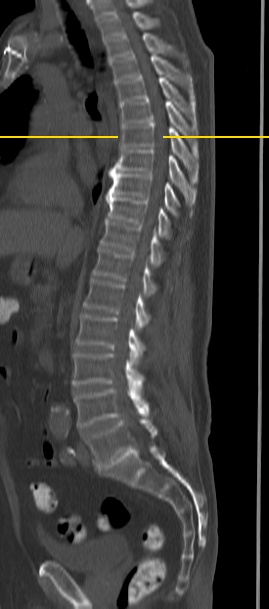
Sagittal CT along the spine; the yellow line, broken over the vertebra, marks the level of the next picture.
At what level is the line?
The line crosses the T7 vertebral body.
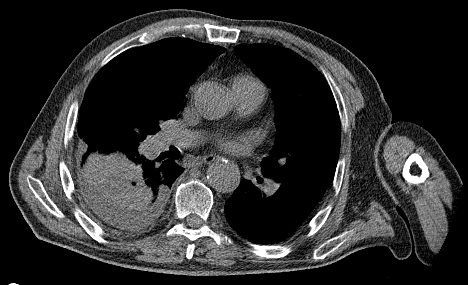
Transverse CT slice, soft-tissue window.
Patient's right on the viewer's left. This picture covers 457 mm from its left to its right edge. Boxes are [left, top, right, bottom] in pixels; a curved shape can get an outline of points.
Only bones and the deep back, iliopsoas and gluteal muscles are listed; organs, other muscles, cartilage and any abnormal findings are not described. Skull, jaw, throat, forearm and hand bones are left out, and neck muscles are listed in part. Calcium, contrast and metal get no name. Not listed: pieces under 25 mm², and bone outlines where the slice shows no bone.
The part of T6 is at [187, 244, 193, 258]. T7 at [176, 180, 212, 219] and [167, 225, 226, 244]. Left rib 4: outline 325,74 330,77 341,94 346,111 346,130 342,126 336,100. Left rib 5: [333, 160, 344, 193]. Left rib 6 at [308, 207, 329, 235]. Left rib 7 at [250, 244, 289, 256]. Right rib 4: [102, 34, 146, 64]. The right rib 5 is at [65, 103, 76, 146]. The right rib 6 is at [60, 163, 73, 198]. Right rib 7 at outline 77,211 81,211 101,228 101,238 106,241 97,241 88,233 80,224 76,216. Sternum at [205, 24, 239, 42]. The left humerus is at [403, 153, 428, 183]. Left scapula: [314, 233, 346, 258]. Right scapula: outline 29,176 41,183 48,198 62,214 61,216 49,211 43,205 29,185. The left paraspinal muscles are at [197, 240, 235, 261]. Right paraspinal muscles: [145, 236, 186, 258].